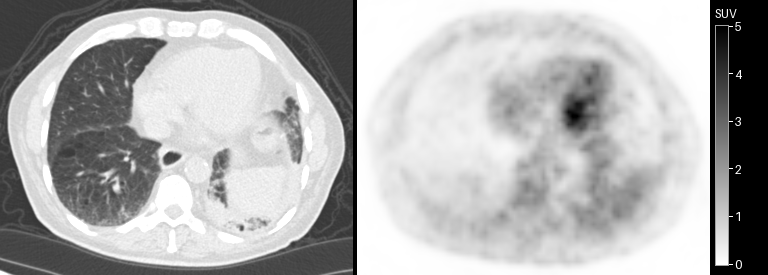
[18F]FDG PET/CT, axial slice (lung window); CT on the left, PET in inverted gray scale on the right.
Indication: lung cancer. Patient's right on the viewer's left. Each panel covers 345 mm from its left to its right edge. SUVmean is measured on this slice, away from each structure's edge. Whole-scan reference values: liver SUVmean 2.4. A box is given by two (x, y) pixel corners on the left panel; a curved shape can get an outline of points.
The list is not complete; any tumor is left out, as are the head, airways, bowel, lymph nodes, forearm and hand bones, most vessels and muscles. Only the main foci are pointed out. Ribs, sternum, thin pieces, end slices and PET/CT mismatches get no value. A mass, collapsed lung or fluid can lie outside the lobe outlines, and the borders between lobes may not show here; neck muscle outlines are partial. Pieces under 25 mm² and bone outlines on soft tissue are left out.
Lower chest and upper abdomen.
On this slice:
- Left lower lobe: (212, 153)-(227, 180) and (214, 182)-(224, 197) and (293, 151)-(300, 159)
- Right lower lobe: (48, 123)-(161, 225); SUVmean about 0.6, well below the liver
- Right middle lobe: (46, 37)-(166, 150); SUVmean about 0.4, well below the liver
- Left upper lobe: (274, 97)-(303, 148)
- Spleen: (227, 166)-(286, 214); SUVmean about 1.8, below the liver
- Stomach: (234, 146)-(246, 162)
- Myocardium: outline (239, 49) (249, 49) (258, 58) (261, 66) (258, 93) (246, 119) (235, 130) (214, 133) (193, 116) (191, 103) (217, 69); SUVmean about 2.1, similar to the liver
- Right atrium: (137, 83)-(181, 127); SUVmean about 1.8, below the liver
- Left ventricle: (205, 55)-(255, 122); SUVmean about 2.7, similar to the liver
- Right ventricle: (162, 46)-(233, 104); SUVmean about 1.4, below the liver
- Aorta: (185, 155)-(210, 182); SUVmean about 1.3, below the liver
- Inferior vena cava: (143, 120)-(170, 137)
- Left deep back muscles: (177, 228)-(222, 253); SUVmean about 0.9
- Right deep back muscles: (122, 226)-(167, 248); SUVmean about 1.1
- Sternum: (167, 22)-(192, 35)
- Vertebrae (parts of two levels): (140, 175)-(204, 233) and (168, 231)-(175, 251); SUVmean about 2.0
- Right ribs: (73, 31)-(100, 56) and (43, 82)-(55, 104) and (42, 120)-(47, 145) and (43, 165)-(50, 191) and (116, 203)-(154, 231) and (66, 214)-(95, 234)
- Left ribs: (252, 38)-(273, 57) and (296, 83)-(307, 110) and (305, 128)-(310, 148) and (302, 166)-(309, 188) and (271, 208)-(295, 231) and (217, 232)-(242, 242)